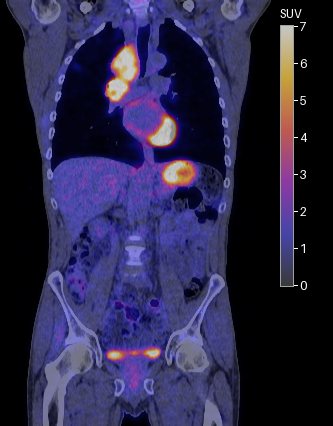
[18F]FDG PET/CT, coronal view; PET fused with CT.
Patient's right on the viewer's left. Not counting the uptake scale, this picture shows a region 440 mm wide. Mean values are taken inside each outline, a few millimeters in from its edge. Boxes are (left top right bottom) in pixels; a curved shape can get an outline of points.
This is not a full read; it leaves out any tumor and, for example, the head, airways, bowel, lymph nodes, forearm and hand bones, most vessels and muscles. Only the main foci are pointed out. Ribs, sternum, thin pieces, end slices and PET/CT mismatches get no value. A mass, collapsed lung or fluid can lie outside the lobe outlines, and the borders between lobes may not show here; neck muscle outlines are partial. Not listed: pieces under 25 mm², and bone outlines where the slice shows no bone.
The plane lies in the middle of the trunk.
Structures:
- Right adrenal: (116 191 124 204)
- Bladder: (107 345 159 361); peak above the display maximum of SUV 7
- Right kidney: (88 218 104 234); mean SUV 1.5
- Liver: (54 158 133 241); mean SUV 1.5
- Lower lobe of the left lung: (154 101 225 175); mean SUV 0.3
- Lower lobe of the right lung: (51 101 140 168); mean SUV 0.3
- Middle lobe of the right lung: (74 99 117 117); mean SUV 0.3
- Upper lobe of the left lung: (158 19 218 113); mean SUV 0.4
- Upper lobe of the right lung: (59 23 122 100); mean SUV 0.4
- Pancreas: (159 182 172 194); mean SUV 2.2
- Stomach with its contents: (158 160 198 185); mean SUV 5.8
- Heart muscle: (158 128 169 142); peak above the display maximum of SUV 7
- Left atrium: (124 99 162 138); mean SUV 2.0
- Aorta: (132 163 151 230) and (149 54 165 68); mean SUV 1.5
- Left iliac artery: (142 274 151 286) and (163 313 167 318)
- Right iliac artery: (115 281 122 294) and (104 308 110 318)
- Left iliac vein: (126 276 145 288) and (163 319 169 329); mean SUV 1.0
- Right iliac vein: (99 319 104 329)
- Right common iliac vein: (120 268 124 280)
- IVC: (121 175 127 190)
- Pulmonary artery: (114 86 145 102) and (149 77 165 87); mean SUV 1.2
- Left gluteus medius: (214 291 230 350); mean SUV 0.8
- Right gluteus medius: (32 289 53 361); mean SUV 0.8
- Left gluteus minimus: (203 302 217 354); mean SUV 0.9
- Right gluteus minimus: (50 297 66 352); mean SUV 1.4
- Left iliopsoas muscle: (160 265 208 329) and (195 379 203 391); mean SUV 0.7
- Right iliopsoas muscle: outline 112,242 115,242 115,260 108,296 96,326 89,329 71,309 65,296 65,291 69,293 77,304 84,303 90,274 99,261 108,254; mean SUV 0.9
- Left iliac bone and acetabulum: outline 212,274 221,276 223,286 204,308 198,328 201,338 200,344 184,344 178,352 176,350 173,353 170,363 167,363 165,347 171,334 175,330 185,327 204,301; mean SUV 0.9
- Left pubis: (143 377 152 393); mean SUV 1.0
- Right iliac bone and acetabulum: outline 55,270 58,270 61,276 63,296 73,314 85,327 92,330 97,338 101,351 100,367 96,363 94,354 91,356 84,348 68,346 66,342 69,333 67,317 59,298 47,280 48,276; mean SUV 0.9
- Right ischiopubic ramus: (115 379 123 395); mean SUV 1.1
- Left clavicle: (183 0 192 10); mean SUV 0.5
- Right clavicle: (80 2 90 12)
- Left femur: (176 343 208 372) and (203 398 221 425); mean SUV 0.4
- Right femur: (43 345 92 425); mean SUV 0.5
- Left humerus: (221 0 242 20); mean SUV 0.4
- Right humerus: (31 0 59 23); mean SUV 0.5
- Vertebrae (parts of four levels): (125 0 148 7) and (134 9 145 16) and (130 235 138 239) and (126 246 142 264); mean SUV 1.8
- Right ribs: (94 24 104 35) and (75 41 84 48) and (65 56 70 63) and (59 75 63 83) and (55 92 60 100) and (50 113 56 121) and (49 128 54 138) and (46 146 51 159) and (47 169 51 177) and (51 199 56 207)
- Left ribs: (174 21 184 31) and (193 38 202 46) and (207 58 213 67) and (214 77 219 87) and (219 98 223 108) and (222 118 226 127) and (224 135 228 147) and (224 156 229 164) and (224 178 228 187) and (219 203 225 211)
Increased uptake in or close to the bladder lies at (107 351 123 359), (131 351 136 354) and (143 349 159 357); brightest of these: peak above the display maximum of SUV 7.
Increased uptake in the chest, right of the midline, next to the upper lobe of the right lung and the pulmonary artery covers (104 43 139 102) (peak above the display maximum of SUV 7).